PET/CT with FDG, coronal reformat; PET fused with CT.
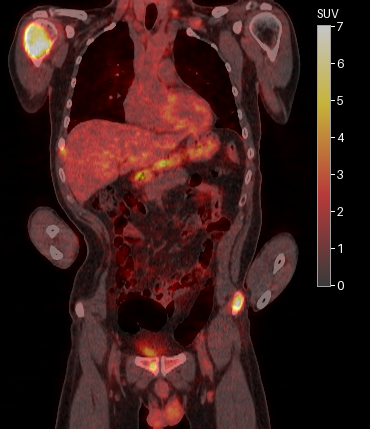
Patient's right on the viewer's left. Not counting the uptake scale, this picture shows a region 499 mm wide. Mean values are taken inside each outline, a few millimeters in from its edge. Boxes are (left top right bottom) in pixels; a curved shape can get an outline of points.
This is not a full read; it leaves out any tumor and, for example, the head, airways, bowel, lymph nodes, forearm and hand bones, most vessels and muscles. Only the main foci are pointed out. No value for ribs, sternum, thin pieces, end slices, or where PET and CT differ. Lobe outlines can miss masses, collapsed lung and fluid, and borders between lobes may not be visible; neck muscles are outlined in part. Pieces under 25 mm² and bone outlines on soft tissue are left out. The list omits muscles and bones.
The plane lies in the middle of the trunk.
Structures:
Liver: (63 120 182 201); SUVmean about 2.2 away from the focus
Right middle lobe: (68 84 128 130); SUVmean about 0.7, well below the liver
Left upper lobe: (174 34 240 130); SUVmean about 0.5, well below the liver
Right upper lobe: (74 24 132 93); SUVmean about 0.6, well below the liver
Pancreas: (144 167 187 199); SUVmean about 1.1, below the liver
Stomach: (186 131 218 160) and (155 152 179 169); SUVmean about 2.6; in or next to it: peak SUV 5.9 in this picture
Myocardium: outline 173,88 189,88 203,97 212,112 211,125 193,132 175,130 166,125 159,111 167,112 177,124 185,127 201,127 208,119 206,109 198,98 192,95 171,96 169,92; SUVmean about 2.1, similar to the liver
Right atrium: (122 84 157 128); SUVmean about 1.6, below the liver
Left ventricle: (160 94 207 126); SUVmean about 2.2, similar to the liver
Right ventricle: outline 157,112 163,123 170,128 164,130 163,128 157,128 155,126 155,124 157,123
Aorta: (139 36 166 102); SUVmean about 1.7, below the liver
Left iliac or femoral artery: outline 199,335 203,335 206,355 211,363 211,372 206,366 204,350 202,349 202,345 200,344 199,339 197,338
Right iliac or femoral artery: (108 345 114 370)
Left iliac or femoral vein: (196 343 205 368)
Right iliac or femoral vein: (115 352 119 368)
Portal and splenic vein: (121 157 123 160)
Pulmonary artery: (157 60 173 81); SUVmean about 1.4, below the liver
Increased uptake at the level of the chest, 19 cm right of the midline covers (23 22 51 59) (peak over SUV 7, where the scale ends). There is a focus of increased uptake in the left hip bone (peak over SUV 7, where the scale ends), at (232 296 241 310). Focal uptake in the right hip bone, at (149 363 154 370): peak SUV 6.3 in this picture. There is a focus of increased uptake at the edge of the liver (peak SUV 4.5 in this picture), at (61 148 64 153).